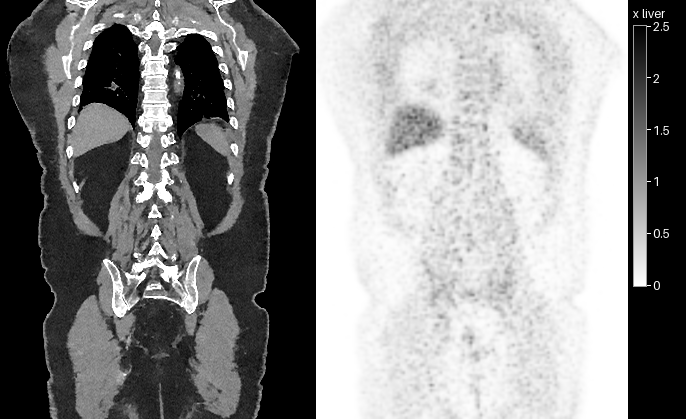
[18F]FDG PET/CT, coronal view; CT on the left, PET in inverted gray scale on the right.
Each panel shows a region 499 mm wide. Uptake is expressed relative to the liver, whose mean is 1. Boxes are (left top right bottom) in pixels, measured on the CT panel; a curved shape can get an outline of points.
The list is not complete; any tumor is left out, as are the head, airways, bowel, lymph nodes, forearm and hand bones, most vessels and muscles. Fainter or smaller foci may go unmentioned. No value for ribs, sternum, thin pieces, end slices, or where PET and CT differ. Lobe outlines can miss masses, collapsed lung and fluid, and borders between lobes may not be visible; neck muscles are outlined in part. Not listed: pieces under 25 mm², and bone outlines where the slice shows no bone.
The plane lies in the back part of the trunk.
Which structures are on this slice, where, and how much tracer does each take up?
Liver (71 103 129 155): mean uptake on this slice 1.0 times the whole liver's mean. The left lower lobe is at (175 33 228 134), mean uptake 0.2 times the liver's. The right lower lobe is at (79 30 139 124), mean uptake 0.2 times the liver's. The right upper lobe is at (94 23 127 39). Spleen, (194 123 229 154), mean uptake 0.7 times the liver's. Aorta at (173 64 184 95). The left deep back muscles are at (163 185 196 258) and (160 0 181 25), mean uptake 0.4 times the liver's. Right deep back muscles (112 191 148 267) and (131 0 153 23): mean uptake 0.3 times the liver's. Left gluteus maximus, (196 290 235 412), mean uptake 0.3 times the liver's. Right gluteus maximus (69 296 119 418): mean uptake 0.3 times the liver's. Left gluteus medius (197 260 213 300): mean uptake 0.2 times the liver's. Right gluteus medius, (97 265 111 308), mean uptake 0.3 times the liver's. The left ilium is at (184 254 200 312), mean uptake 0.6 times the liver's. Right ilium outline 103,258 111,261 118,270 118,279 121,285 120,297 126,306 125,312 120,317 112,309 112,276 105,267: mean uptake 0.6 times the liver's. Right ischium: (121 373 125 378). Sacrum, (143 271 185 305) and (121 271 144 308), mean uptake 0.5 times the liver's. The left scapula is at outline 210,0 232,0 230,0 229,2 222,2 218,6 218,12 220,17 234,29 235,44 237,45 237,47 241,50 247,51 247,57 243,68 239,59 238,48 236,47 234,42 233,30 228,24 224,24 222,22 215,6 210,2. Right scapula outline 68,0 95,0 85,11 82,22 77,24 73,30 71,58 68,65 69,77 67,77 63,68 63,55 67,55 70,50 71,31 73,25 82,17 84,8 76,2: mean uptake 0.5 times the liver's. Vertebrae (parts of 17 levels), (154 0 159 5) and (152 10 158 18) and (133 13 140 20) and (172 16 177 24) and (145 21 164 29) and (159 28 173 38) and (141 29 151 38) and (144 43 163 59) and (143 60 165 73) and (143 75 165 88) and (143 89 167 102) and (142 104 167 115) and (142 118 167 130) and (141 134 151 145) and (161 134 167 145) and (140 153 146 165) and (161 153 169 167) and (156 170 173 200) and (133 171 151 200) and (168 191 171 200) and (135 193 140 200) and (147 204 160 215) and (151 224 160 238) and (147 241 167 257) and (133 253 135 257) and (171 254 174 257) and (135 258 174 272), mean uptake 0.5 times the liver's. Right ribs: (112 13 123 17) and (90 24 102 33) and (129 26 138 35) and (82 41 91 49) and (139 41 143 50) and (141 58 143 63) and (77 60 85 69) and (75 76 81 87) and (72 95 79 105) and (138 116 141 124) and (68 118 73 128) and (137 133 140 142) and (65 148 71 158) and (131 154 139 163) and (72 183 76 192). Left ribs: (191 20 198 23) and (174 28 190 37) and (202 30 215 40) and (165 44 174 50) and (213 46 222 55) and (164 55 167 63) and (219 64 227 74) and (224 80 231 89) and (228 99 234 109) and (168 116 171 125) and (230 118 237 128) and (168 133 173 143) and (232 144 237 154) and (171 154 177 163) and (228 174 232 184).